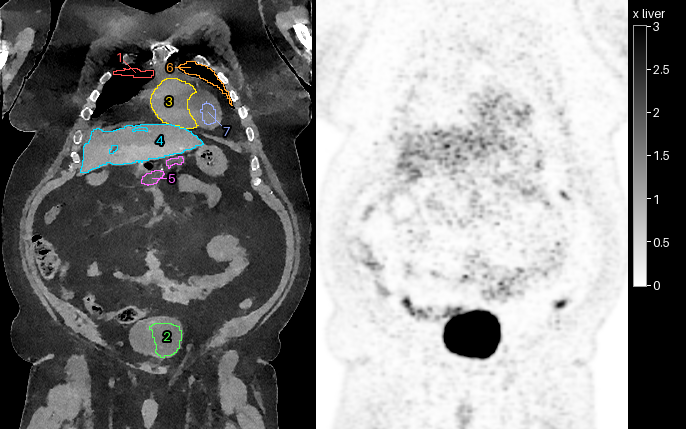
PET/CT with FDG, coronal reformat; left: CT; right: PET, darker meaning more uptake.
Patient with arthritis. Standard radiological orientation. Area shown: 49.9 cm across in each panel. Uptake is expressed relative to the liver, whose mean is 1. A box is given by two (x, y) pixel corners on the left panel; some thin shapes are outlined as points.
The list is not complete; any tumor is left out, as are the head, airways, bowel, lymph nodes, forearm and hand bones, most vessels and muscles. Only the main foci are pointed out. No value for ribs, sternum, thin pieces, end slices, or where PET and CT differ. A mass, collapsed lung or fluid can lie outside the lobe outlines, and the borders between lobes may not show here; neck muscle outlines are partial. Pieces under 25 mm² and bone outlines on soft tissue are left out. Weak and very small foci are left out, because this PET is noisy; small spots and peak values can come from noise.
The plane lies in the middle of the trunk.
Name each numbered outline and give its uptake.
1: right upper lobe
2: urinary bladder, peak above 3 times the liver's mean, the top of the scale
3: right ventricle, mean uptake 0.6 times the liver's
4: liver, mean uptake on this slice 1.0 times the whole liver's mean
5: pancreas, mean uptake 0.5 times the liver's
6: left upper lobe, mean uptake 0.2 times the liver's
7: left ventricle, mean uptake 1.0 times the liver's
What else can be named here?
Right middle lobe: (93, 75)-(151, 115); mean uptake 0.1 times the liver's
Stomach: (196, 145)-(226, 174) and (136, 161)-(146, 172); mean uptake 0.5 times the liver's; in or next to it: peak uptake 2.2 times the liver's mean
Myocardium: (188, 91)-(221, 129); mean uptake 0.4 times the liver's
Left humerus: (295, 23)-(310, 42); mean uptake 0.2 times the liver's
Right humerus: (0, 49)-(6, 68)
Right ribs: (99, 73)-(109, 83) and (90, 90)-(98, 100) and (80, 108)-(92, 119) and (73, 130)-(81, 143)
Left ribs: (196, 55)-(209, 65) and (218, 74)-(227, 83) and (230, 91)-(237, 100) and (238, 108)-(246, 118) and (246, 128)-(253, 140) and (251, 156)-(258, 169)
Increased uptake in or close to the urinary bladder lies at (127, 310)-(183, 358); peak above 3 times the liver's mean, the top of the scale. The bladder's area of uptake on PET is larger than its outline on the CT.
Further areas of uptake in the abdomen or pelvis: (240, 301)-(247, 307) and (88, 299)-(93, 307); brightest of these: peak uptake 2.8 times the liver's mean.